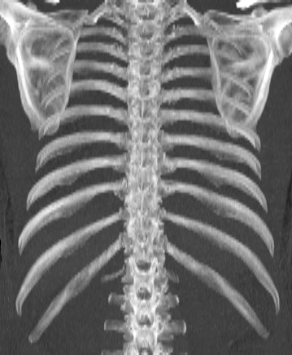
Thick-slab coronal CT projection of the posterior ribs.
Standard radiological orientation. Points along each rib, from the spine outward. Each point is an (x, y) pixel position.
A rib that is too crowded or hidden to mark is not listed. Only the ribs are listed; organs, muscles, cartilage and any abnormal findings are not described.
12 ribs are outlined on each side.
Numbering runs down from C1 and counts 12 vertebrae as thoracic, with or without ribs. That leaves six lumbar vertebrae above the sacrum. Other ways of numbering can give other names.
Right 1st rib: (117, 9) (96, 11)
Left 1st rib: (175, 6) (196, 21)
Right 2nd rib: (117, 19)
Left 2nd rib: (175, 16)
Right 3rd rib: (117, 35) (96, 31)
Left 3rd rib: (175, 33) (196, 30)
Right 4th rib: (117, 50) (96, 47) (77, 47)
Left 4th rib: (175, 52) (196, 49)
Right 5th rib: (116, 69) (95, 66) (75, 66)
Left 5th rib: (174, 73) (195, 71)
Right 6th rib: (115, 89) (94, 84) (73, 88)
Left 6th rib: (173, 95) (194, 94) (214, 100)
Right 7th rib: (115, 113) (94, 109) (73, 113)
Left 7th rib: (173, 114) (194, 116) (215, 122)
Right 8th rib: (115, 136) (94, 136) (73, 141)
Left 8th rib: (173, 139) (194, 140) (215, 147)
Right 9th rib: (114, 161) (94, 163) (72, 172)
Left 9th rib: (173, 164) (193, 164) (214, 174)
Right 10th rib: (114, 186) (93, 191) (72, 203)
Left 10th rib: (172, 187) (193, 190) (213, 201)
Right 11th rib: (114, 218) (93, 227) (73, 241)
Left 11th rib: (172, 216) (193, 224) (214, 235)
Right 12th rib: (115, 247) (95, 266) (74, 285)
Left 12th rib: (173, 251) (194, 266) (216, 281)